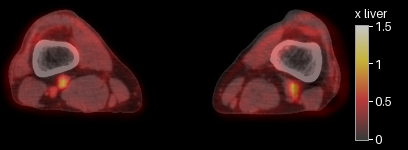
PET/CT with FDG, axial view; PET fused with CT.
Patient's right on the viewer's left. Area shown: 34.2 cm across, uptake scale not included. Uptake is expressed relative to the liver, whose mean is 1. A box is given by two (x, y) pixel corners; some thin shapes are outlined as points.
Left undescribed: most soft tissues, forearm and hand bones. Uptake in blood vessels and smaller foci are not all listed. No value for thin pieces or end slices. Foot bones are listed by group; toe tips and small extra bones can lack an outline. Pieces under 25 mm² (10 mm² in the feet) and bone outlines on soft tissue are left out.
Thighs.
Structures:
- Left femur: (270, 40)-(321, 81); mean uptake 0.1 times the liver's
- Right femur: (33, 40)-(78, 76); mean uptake 0.1 times the liver's